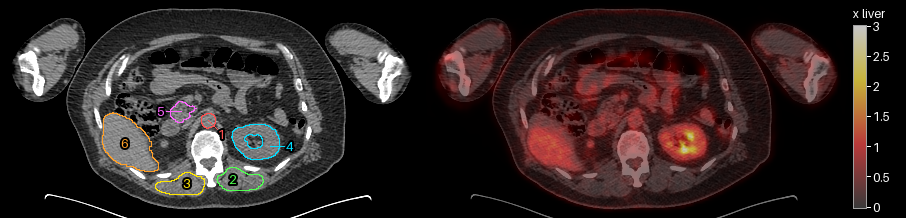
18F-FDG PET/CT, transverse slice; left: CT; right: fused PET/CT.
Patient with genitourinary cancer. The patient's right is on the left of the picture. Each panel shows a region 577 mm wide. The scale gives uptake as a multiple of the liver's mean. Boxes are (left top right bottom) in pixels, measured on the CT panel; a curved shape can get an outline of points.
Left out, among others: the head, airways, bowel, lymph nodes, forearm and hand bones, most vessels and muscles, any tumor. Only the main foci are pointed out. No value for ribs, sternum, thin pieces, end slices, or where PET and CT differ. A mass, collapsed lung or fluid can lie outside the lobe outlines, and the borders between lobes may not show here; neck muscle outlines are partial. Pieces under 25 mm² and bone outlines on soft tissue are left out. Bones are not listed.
The slice passes through the abdomen.
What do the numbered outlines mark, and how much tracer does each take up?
1: aorta, mean uptake 0.7 times the liver's
2: left deep back muscles, mean uptake 0.2 times the liver's
3: right deep back muscles, mean uptake 0.2 times the liver's
4: left kidney, mean uptake 1.3 times the liver's
5: pancreas, mean uptake 0.5 times the liver's
6: liver, here 0.9 times the whole liver's mean
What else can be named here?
Inferior vena cava: (182 119 190 128)
Increased uptake in or close to the left kidney lies at (255 144 267 152) and (261 133 266 139); highest among them: peak uptake 2.9 times the liver's mean.